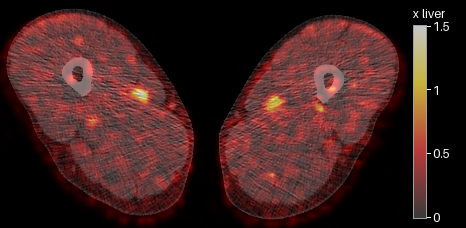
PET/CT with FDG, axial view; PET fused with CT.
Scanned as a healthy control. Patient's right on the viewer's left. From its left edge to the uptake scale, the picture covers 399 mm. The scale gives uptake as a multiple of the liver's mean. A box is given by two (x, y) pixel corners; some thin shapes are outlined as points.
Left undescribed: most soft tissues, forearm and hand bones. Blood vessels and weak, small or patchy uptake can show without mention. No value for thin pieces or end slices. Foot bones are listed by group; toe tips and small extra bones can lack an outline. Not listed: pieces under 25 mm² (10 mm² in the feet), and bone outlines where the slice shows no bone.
Thighs.
| Structure | Location | Uptake |
|---|---|---|
| left femur | (313, 64)-(344, 102) | mean uptake 0.3 times the liver's |
| right femur | (61, 57)-(92, 95) | mean uptake 0.2 times the liver's |
There is a focus of increased uptake in the right thigh (peak above 1.5 times the liver's mean, the top of the scale), at (131, 89)-(147, 102). Blood vessels and other physiologic uptake can look like this, as can disease.